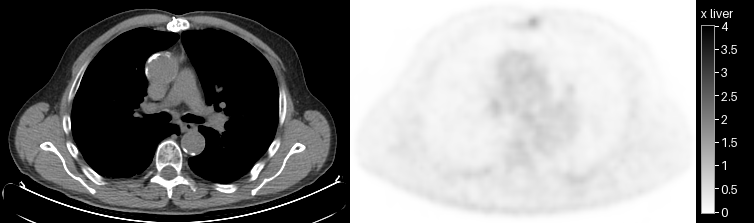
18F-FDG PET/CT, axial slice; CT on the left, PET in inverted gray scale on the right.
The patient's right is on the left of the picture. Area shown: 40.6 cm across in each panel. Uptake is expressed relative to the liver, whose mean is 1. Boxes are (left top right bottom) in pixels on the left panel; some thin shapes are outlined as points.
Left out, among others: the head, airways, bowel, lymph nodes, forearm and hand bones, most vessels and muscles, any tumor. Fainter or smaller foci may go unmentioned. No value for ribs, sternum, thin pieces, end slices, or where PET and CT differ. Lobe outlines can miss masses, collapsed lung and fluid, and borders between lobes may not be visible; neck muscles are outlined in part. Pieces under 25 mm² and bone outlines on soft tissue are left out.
Chest.
The left lower lobe is at (189 126 261 183), mean uptake 0.3 times the liver's. The right lower lobe is at (82 123 178 177), mean uptake 0.3 times the liver's. The left upper lobe is at (182 30 278 153), mean uptake 0.2 times the liver's. Right upper lobe (71 27 178 152): mean uptake 0.2 times the liver's. Aorta (147 54 177 83) and (180 128 205 154): mean uptake 0.7 times the liver's. Pulmonary artery, (165 70 206 113) and (211 115 224 130), mean uptake 0.7 times the liver's. Left deep back muscles (174 186 201 201): mean uptake 0.4 times the liver's. Right deep back muscles, (134 184 165 201), mean uptake 0.3 times the liver's. Left scapula: outline 296,143 303,145 304,148 290,154 280,172 266,181 252,194 252,190 259,186 265,179 272,177 279,171 290,149. The right scapula is at outline 45,142 49,142 55,147 63,158 67,169 92,188 95,191 94,193 68,173 60,157 55,152 41,147. The sternum is at (167 18 189 31). The vertebrae (parts of two levels) are at (156 141 181 171) and (151 177 194 189) and (167 188 171 196), mean uptake 0.7 times the liver's. Right ribs: (69 68 84 98) and (64 117 69 133) and (68 145 77 158) and (84 169 104 184). The left ribs are at (279 92 285 123) and (268 141 278 156) and (250 165 262 180) and (215 185 234 192).